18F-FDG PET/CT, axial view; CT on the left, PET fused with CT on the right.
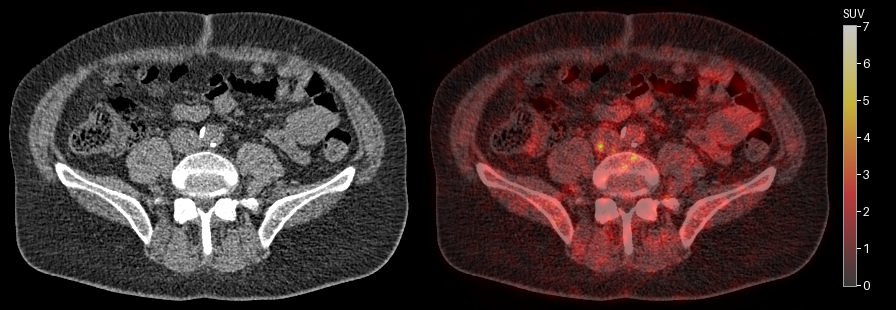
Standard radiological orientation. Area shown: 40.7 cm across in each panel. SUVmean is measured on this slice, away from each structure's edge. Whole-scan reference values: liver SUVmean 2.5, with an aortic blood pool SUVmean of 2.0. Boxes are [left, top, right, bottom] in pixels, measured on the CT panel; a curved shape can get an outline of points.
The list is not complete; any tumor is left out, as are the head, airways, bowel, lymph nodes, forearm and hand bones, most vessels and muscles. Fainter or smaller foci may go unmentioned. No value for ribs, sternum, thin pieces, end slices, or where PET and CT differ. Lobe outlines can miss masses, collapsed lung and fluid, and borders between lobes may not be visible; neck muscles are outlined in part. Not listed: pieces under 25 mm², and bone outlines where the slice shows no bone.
Level of the iliac crests.
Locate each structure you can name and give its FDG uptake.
Structures:
- Aorta: [205, 126, 222, 143]
- Left paraspinal muscles: [215, 224, 257, 269]; mean SUV 1.5
- Right paraspinal muscles: [154, 218, 200, 269]; mean SUV 1.5
- Left gluteus medius: [288, 195, 341, 228]; mean SUV 0.9
- Right gluteus medius: [68, 190, 125, 225]; mean SUV 1.2
- Left psoas muscle: [237, 144, 280, 188]; mean SUV 1.3
- Left iliopsoas muscle: [275, 187, 290, 194]
- Right psoas muscle: [128, 138, 171, 183]; mean SUV 1.2
- Right iliacus muscle: [86, 173, 131, 191]; mean SUV 1.0
- Left iliac bone: outline 351,166 354,174 347,188 326,192 300,206 277,230 267,248 261,246 258,229 275,201 319,187; mean SUV 1.9
- Right iliac bone: outline 57,163 65,164 92,183 136,199 151,226 150,242 146,245 128,218 105,198 87,189 64,185 55,171; mean SUV 2.0
- Vertebrae (parts of two levels): [172, 152, 236, 186] and [209, 189, 225, 195] and [174, 198, 194, 220] and outline 225,198 237,201 253,198 257,208 238,203 234,207 234,219 229,219 224,209 214,209 208,218 208,254 205,252 203,221 198,210 208,213 220,199 and [155, 199, 160, 203] and [180, 209, 196, 222] and [217, 210, 227, 219]; mean SUV 2.1